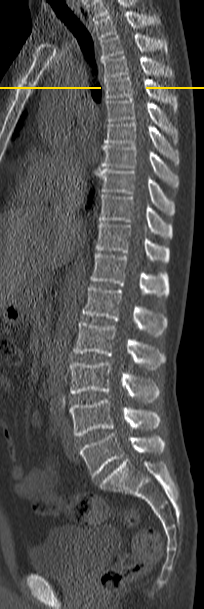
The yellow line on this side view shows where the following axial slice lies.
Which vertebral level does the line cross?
Level: T5.
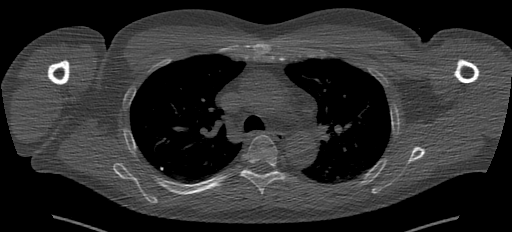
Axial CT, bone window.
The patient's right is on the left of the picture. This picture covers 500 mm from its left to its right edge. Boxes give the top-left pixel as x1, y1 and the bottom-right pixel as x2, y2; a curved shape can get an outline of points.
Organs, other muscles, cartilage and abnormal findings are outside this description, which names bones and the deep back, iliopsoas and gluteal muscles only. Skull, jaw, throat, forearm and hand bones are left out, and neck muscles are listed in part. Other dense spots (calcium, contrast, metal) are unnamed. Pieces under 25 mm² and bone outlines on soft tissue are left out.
The T5 vertebra is at x1=244 y1=134 x2=277 y2=165 and outline 243,170 255,174 279,171 294,179 293,181 274,179 263,186 261,193 250,179 240,175. Left 3rd rib at x1=368 y1=68 x2=387 y2=85. The left 4th rib is at x1=391 y1=105 x2=399 y2=133. Left 5th rib at x1=358 y1=159 x2=385 y2=185. The right 3rd rib is at x1=149 y1=59 x2=170 y2=72. The right 4th rib is at x1=123 y1=88 x2=136 y2=107. The right 5th rib is at x1=124 y1=129 x2=136 y2=156. Right 6th rib: outline 231,169 235,169 219,187 194,193 172,192 157,179 192,185. The sternum is at x1=245 y1=42 x2=283 y2=60. The left humerus is at x1=454 y1=59 x2=479 y2=83. Right humerus at x1=47 y1=60 x2=70 y2=84. The left scapula is at outline 417,146 424,149 423,155 412,161 390,184 377,192 373,192 374,187 389,182 401,172 411,151. Right scapula: outline 115,163 121,163 137,179 143,191 154,196 157,200 150,202 134,181 120,177 113,169. Left deep back muscles: x1=266 y1=183 x2=302 y2=204. Right deep back muscles at x1=221 y1=180 x2=257 y2=204.